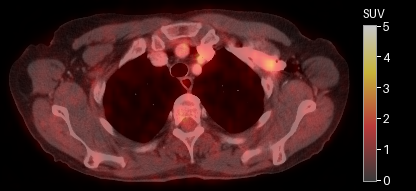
[18F]FDG PET/CT, axial view; PET fused with CT.
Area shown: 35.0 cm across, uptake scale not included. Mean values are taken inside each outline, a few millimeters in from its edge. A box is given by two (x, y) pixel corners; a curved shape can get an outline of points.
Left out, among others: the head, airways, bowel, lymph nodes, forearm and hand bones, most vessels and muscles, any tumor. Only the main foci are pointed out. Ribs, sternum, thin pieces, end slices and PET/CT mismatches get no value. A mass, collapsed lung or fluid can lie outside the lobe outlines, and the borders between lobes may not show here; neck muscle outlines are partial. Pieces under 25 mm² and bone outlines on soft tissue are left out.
Thoracic level.
[{"structure": "left upper lobe", "location": "(192, 51)-(262, 131)", "uptake": "SUVmean 0.6"}, {"structure": "right upper lobe", "location": "(104, 55)-(185, 140)", "uptake": "SUVmean 0.5"}, {"structure": "left deep back muscles", "location": "(195, 135)-(220, 157)", "uptake": "SUVmean 0.9"}, {"structure": "right deep back muscles", "location": "(158, 138)-(187, 160)", "uptake": "SUVmean 0.9"}, {"structure": "left clavicle", "location": "(201, 30)-(218, 47)"}, {"structure": "right clavicle", "location": "(152, 36)-(163, 50)"}, {"structure": "left scapula", "location": "outline (306, 100) (312, 101) (315, 108) (301, 118) (285, 141) (282, 162) (273, 163) (267, 149) (245, 161) (243, 159) (247, 151) (259, 146) (267, 148) (269, 141) (272, 144) (286, 135) (298, 108)", "uptake": "SUVmean 1.1"}, {"structure": "right scapula", "location": "outline (55, 105) (67, 110) (73, 132) (89, 148) (121, 156) (125, 165) (102, 161) (96, 167) (87, 166) (85, 146) (70, 134) (66, 122) (53, 113)", "uptake": "SUVmean 1.1"}, {"structure": "sternum", "location": "(160, 22)-(202, 39)"}, {"structure": "vertebrae (parts of two levels)", "location": "(175, 94)-(199, 103) and (174, 104)-(199, 123) and outline (195, 127) (202, 127) (203, 130) (194, 140) (191, 147) (191, 156) (188, 146) (172, 132) (174, 129) (179, 129) (184, 134) (188, 134) (193, 132)", "uptake": "SUVmean 1.6"}, {"structure": "right ribs", "location": "(120, 40)-(145, 65) and (94, 83)-(105, 102) and (100, 118)-(113, 134) and (137, 144)-(155, 150)"}, {"structure": "left ribs", "location": "(228, 44)-(253, 66) and (261, 78)-(271, 97) and (258, 112)-(270, 126) and (223, 137)-(240, 142)"}]